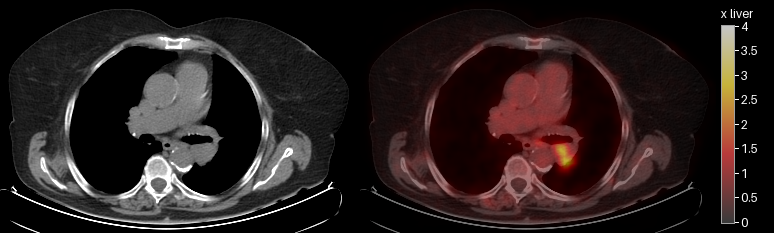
[18F]FDG PET/CT, axial slice; CT on the left, PET fused with CT on the right.
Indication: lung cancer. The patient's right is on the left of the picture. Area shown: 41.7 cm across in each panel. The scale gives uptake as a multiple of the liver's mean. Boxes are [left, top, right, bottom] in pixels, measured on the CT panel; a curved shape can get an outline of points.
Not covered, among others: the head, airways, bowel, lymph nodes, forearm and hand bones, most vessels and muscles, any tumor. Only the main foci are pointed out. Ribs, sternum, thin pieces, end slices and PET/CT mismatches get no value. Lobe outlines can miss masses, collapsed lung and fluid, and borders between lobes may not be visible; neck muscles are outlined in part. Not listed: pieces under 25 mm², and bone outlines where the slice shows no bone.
Chest.
Lower lobe of the left lung: [184, 165, 221, 194]. Lower lobe of the right lung [73, 140, 161, 192]: about 0.3 x liver. Upper lobe of the left lung [201, 55, 261, 190]: about 0.2 x liver. The upper lobe of the right lung is at [71, 47, 175, 150], about 0.2 x liver. Aorta, [145, 73, 176, 104] and [171, 147, 193, 169], about 0.8 x liver. Pulmonary artery [133, 65, 205, 132]: about 0.9 x liver. The left paraspinal muscles are at [162, 196, 194, 208], about 0.3 x liver. Right paraspinal muscles [125, 195, 153, 209]: about 0.6 x liver. Left scapula: [253, 148, 291, 189]. The right scapula is at [40, 158, 65, 187]. The sternum is at [163, 37, 185, 49]. Vertebrae (parts of two levels) at [144, 157, 171, 191] and [151, 192, 165, 201]. Right ribs: [93, 51, 116, 71] and [65, 99, 73, 131] and outline 69,163 73,164 87,183 87,187 93,195 87,193 80,186 71,172 and [120, 176, 144, 198]. Left ribs at [240, 70, 260, 102] and [262, 121, 267, 139] and [240, 157, 260, 187] and outline 174,174 184,186 208,198 201,200 186,195 173,183 172,176.
There is a focus of increased uptake in the left lung field, in or next to the upper lobe of the left lung (up to 2.8 x liver), at [193, 142, 214, 169].